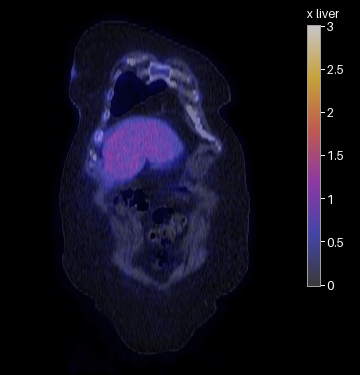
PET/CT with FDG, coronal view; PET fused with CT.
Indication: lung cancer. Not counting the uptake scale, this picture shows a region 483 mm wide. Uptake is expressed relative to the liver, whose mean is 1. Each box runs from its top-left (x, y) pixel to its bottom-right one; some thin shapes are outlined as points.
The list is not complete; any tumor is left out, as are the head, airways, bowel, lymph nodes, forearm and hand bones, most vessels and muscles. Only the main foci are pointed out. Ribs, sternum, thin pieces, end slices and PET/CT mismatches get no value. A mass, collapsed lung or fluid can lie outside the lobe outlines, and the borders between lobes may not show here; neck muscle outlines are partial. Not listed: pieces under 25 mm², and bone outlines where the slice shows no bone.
The plane lies in the front part of the trunk.
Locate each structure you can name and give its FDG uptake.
Liver, (102, 116) to (183, 183), mean uptake on this slice 0.9 times the whole liver's mean. The right middle lobe is at (111, 81) to (165, 115), mean uptake 0.2 times the liver's. The right upper lobe is at (118, 72) to (140, 83) and (157, 81) to (163, 83). Sternum: (148, 62) to (172, 86). Right ribs at (104, 109) to (109, 118) and (95, 131) to (100, 140).